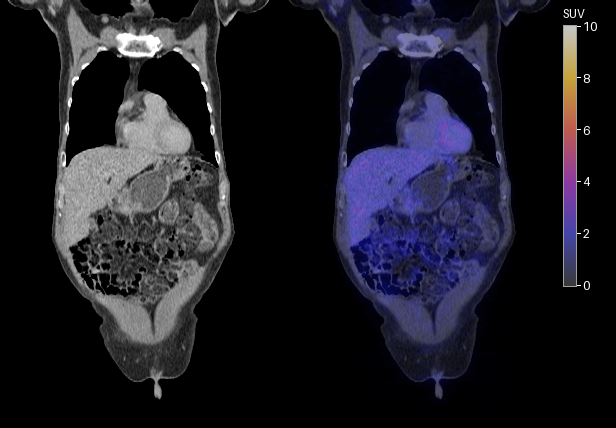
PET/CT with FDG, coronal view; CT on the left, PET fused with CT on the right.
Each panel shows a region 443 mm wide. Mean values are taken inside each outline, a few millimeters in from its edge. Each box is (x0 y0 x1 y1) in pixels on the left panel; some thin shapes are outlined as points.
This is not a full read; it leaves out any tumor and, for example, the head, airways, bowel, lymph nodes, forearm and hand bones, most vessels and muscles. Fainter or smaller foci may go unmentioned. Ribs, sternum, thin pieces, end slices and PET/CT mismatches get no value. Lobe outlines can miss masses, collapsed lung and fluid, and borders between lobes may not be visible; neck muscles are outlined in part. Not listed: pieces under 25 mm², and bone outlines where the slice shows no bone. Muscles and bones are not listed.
The plane lies in the front part of the trunk.
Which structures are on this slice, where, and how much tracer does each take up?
The gallbladder is at (88 218 94 228). Liver, (63 148 162 245), mean SUV 2.0. Lower lobe of the left lung at (203 152 216 164). Lower lobe of the right lung at outline 81,141 93,141 94,143 103,144 80,149 67,162 67,146 80,143. Middle lobe of the right lung, (67 101 118 145), mean SUV 0.2, well below the liver. Upper lobe of the left lung (138 53 213 153): mean SUV 0.2, well below the liver. Upper lobe of the right lung (72 53 128 104): mean SUV 0.2, well below the liver. Stomach with its contents (114 156 189 213): mean SUV 1.1, below the liver. Heart muscle (156 118 192 153): mean SUV 2.5, above the liver. Right atrium: (114 105 126 136). The left ventricle is at (165 124 187 151), mean SUV 2.1, similar to the liver. Right ventricle (124 103 169 153): mean SUV 1.4, below the liver. Portal or splenic vein at (104 173 112 177). Pulmonary artery, (144 94 164 102), mean SUV 1.3, below the liver.